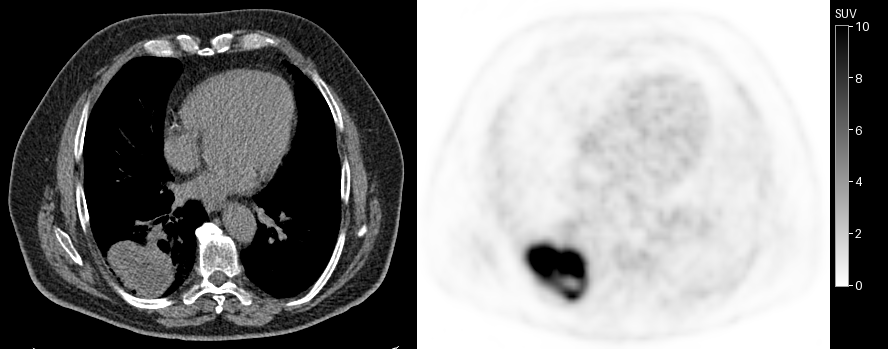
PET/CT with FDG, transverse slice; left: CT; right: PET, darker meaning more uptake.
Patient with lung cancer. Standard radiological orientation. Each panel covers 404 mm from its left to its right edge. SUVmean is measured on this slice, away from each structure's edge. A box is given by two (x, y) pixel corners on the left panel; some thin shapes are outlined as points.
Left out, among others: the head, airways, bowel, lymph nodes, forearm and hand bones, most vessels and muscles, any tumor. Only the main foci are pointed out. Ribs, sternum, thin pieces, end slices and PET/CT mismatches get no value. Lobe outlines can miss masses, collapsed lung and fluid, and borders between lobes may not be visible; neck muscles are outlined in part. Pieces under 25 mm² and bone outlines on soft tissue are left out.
Thoracic level.
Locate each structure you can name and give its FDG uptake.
Anatomy and uptake:
Left lower lobe: (242, 191)-(339, 297); SUVmean 1.0
Right lower lobe: (90, 190)-(173, 248) and (167, 201)-(206, 255) and (132, 233)-(142, 238); SUVmean 0.9
Right middle lobe: (83, 57)-(181, 215); SUVmean 0.6
Left upper lobe: (263, 65)-(339, 201); SUVmean 0.7
Myocardium: outline (260, 73) (281, 77) (289, 85) (295, 104) (289, 146) (278, 167) (266, 176) (257, 173) (276, 150) (285, 115) (285, 94) (278, 84) (272, 81) (257, 84) (247, 96) (238, 127) (226, 135) (219, 135) (237, 94) (243, 85); SUVmean 1.6
Left atrium: (187, 157)-(255, 201); SUVmean 1.6
Right atrium: (160, 122)-(199, 172); SUVmean 1.8
Left ventricle: (219, 82)-(284, 172); SUVmean 1.7
Right ventricle: (182, 70)-(259, 136); SUVmean 1.6
Aorta: (223, 204)-(256, 244); SUVmean 1.6
Left deep back muscles: (225, 298)-(267, 318); SUVmean 0.8
Right deep back muscles: (168, 298)-(213, 317); SUVmean 0.8
Left scapula: (359, 227)-(365, 235)
Right scapula: outline (58, 229) (68, 236) (80, 259) (80, 263) (76, 262) (60, 243) (56, 235)
Sternum: (197, 47)-(213, 55)
Vertebrae (parts of three levels): (183, 234)-(250, 304) and (213, 296)-(224, 304) and (216, 307)-(221, 312); SUVmean 1.8
Right ribs: (76, 109)-(86, 159) and (77, 187)-(88, 230) and outline (121, 290) (137, 299) (148, 301) (171, 299) (172, 301) (157, 307) (140, 306) (128, 300) (121, 293)
Left ribs: outline (313, 74) (326, 87) (334, 101) (340, 130) (334, 123) (328, 102) (313, 79) and (340, 164)-(348, 203) and outline (342, 233) (343, 240) (338, 256) (322, 285) (309, 299) (287, 304) (304, 296) (318, 282) (333, 256)
Increased uptake in the chest, right of the midline, next to a right rib and the right lower lobe covers (105, 239)-(172, 301) (peak above SUV 10, the top of the scale).